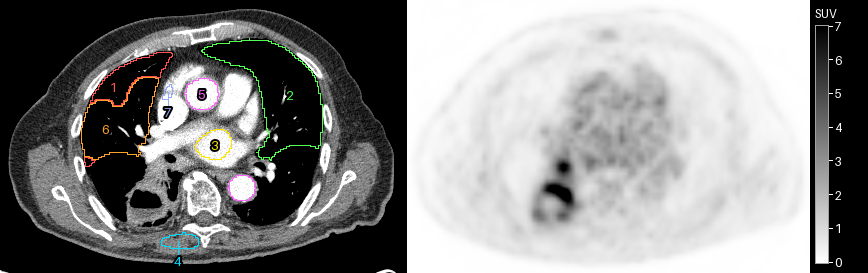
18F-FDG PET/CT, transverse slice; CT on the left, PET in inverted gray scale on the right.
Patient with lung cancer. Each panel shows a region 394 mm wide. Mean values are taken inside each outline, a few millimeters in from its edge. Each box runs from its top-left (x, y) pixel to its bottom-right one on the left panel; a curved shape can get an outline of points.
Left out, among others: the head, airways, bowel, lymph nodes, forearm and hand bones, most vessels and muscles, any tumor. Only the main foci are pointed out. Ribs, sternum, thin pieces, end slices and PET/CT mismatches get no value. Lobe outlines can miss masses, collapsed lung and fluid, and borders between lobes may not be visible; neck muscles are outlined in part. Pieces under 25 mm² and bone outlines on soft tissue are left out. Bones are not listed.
Chest.
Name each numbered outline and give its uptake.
1: right upper lobe
2: left upper lobe, SUVmean about 0.6
3: left atrium, SUVmean about 2.6
4: right deep back muscles, SUVmean about 0.9
5: aorta, SUVmean about 2.0
6: right middle lobe, SUVmean about 0.8
7: right atrium
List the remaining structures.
Left lower lobe: (233, 146) to (318, 226); SUVmean about 0.7
Right lower lobe: (87, 153) to (140, 220) and (171, 176) to (180, 197); SUVmean about 0.6
Pulmonary artery: (218, 73) to (251, 116) and (146, 129) to (191, 159); SUVmean about 2.2
Left deep back muscles: (212, 234) to (248, 248); SUVmean about 0.8
An area of increased uptake lies in the chest, right of the midline, next to the right lower lobe, covering (133, 159) to (171, 221); peak over SUV 7, where the scale ends. There is a focus of increased uptake in the chest, right of the midline, next to the right lower lobe (peak SUV 4.0 in this picture), at (126, 207) to (138, 221). Focal uptake in the chest, right of the midline, at (178, 161) to (186, 169): peak SUV 3.7 in this picture. There is a focus of increased uptake in the chest, left of the midline, next to the pulmonary artery (peak SUV 3.5 in this picture), at (249, 98) to (255, 105).